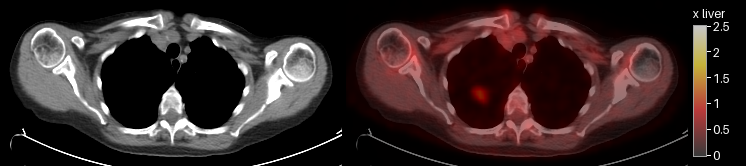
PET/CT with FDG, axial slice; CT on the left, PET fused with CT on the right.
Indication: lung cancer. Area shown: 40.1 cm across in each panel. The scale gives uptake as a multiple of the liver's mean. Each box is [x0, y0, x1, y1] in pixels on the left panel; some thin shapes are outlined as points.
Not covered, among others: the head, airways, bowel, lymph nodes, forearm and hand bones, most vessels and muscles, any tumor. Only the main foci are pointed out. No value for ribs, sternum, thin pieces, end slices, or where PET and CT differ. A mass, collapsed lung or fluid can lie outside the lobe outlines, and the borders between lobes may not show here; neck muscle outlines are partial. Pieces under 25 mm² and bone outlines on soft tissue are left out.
Chest.
Anatomy and uptake:
Lower lobe of the left lung: [186, 106, 227, 127]
Upper lobe of the left lung: [175, 37, 244, 117]; about 0.2 x liver
Upper lobe of the right lung: [101, 36, 174, 127]; about 0.2 x liver
Left paraspinal muscles: [176, 131, 191, 141]
Right paraspinal muscles: [153, 128, 168, 141]
Left clavicle: [193, 21, 229, 32]
Right clavicle: [126, 15, 162, 27]
Left humerus: [283, 44, 314, 81]; about 0.2 x liver
Right humerus: [31, 28, 64, 67]; about 0.3 x liver
Left scapula: outline 276,68 283,70 292,85 282,86 281,94 276,99 245,123 236,135 233,134 264,103 267,95 266,77 269,71 and [266, 51, 276, 67]; about 0.4 x liver
Right scapula: outline 67,55 75,66 74,77 79,95 89,106 99,111 104,123 76,94 68,79 53,71 and [72, 37, 82, 47]; about 0.5 x liver
Vertebrae (parts of three levels): [164, 87, 178, 97] and [161, 99, 181, 114] and [175, 120, 194, 135] and [161, 121, 167, 124] and [166, 125, 176, 140] and [150, 130, 158, 135]
Right ribs: [133, 26, 146, 38] and [102, 48, 113, 61] and [97, 78, 101, 89] and [101, 103, 108, 114] and [121, 122, 158, 133]
Left ribs: [212, 35, 224, 48] and [239, 64, 246, 74] and [243, 87, 248, 95] and [233, 104, 242, 114] and [186, 122, 226, 133]